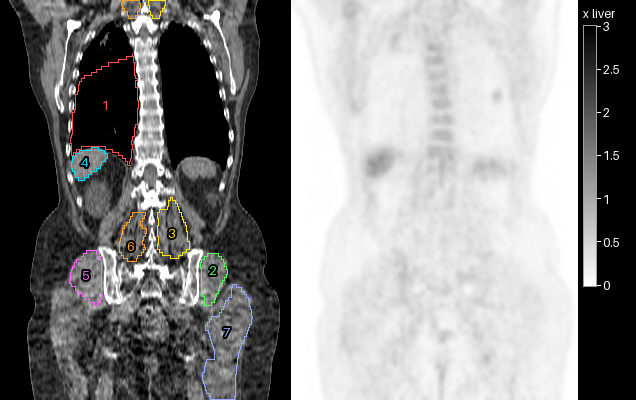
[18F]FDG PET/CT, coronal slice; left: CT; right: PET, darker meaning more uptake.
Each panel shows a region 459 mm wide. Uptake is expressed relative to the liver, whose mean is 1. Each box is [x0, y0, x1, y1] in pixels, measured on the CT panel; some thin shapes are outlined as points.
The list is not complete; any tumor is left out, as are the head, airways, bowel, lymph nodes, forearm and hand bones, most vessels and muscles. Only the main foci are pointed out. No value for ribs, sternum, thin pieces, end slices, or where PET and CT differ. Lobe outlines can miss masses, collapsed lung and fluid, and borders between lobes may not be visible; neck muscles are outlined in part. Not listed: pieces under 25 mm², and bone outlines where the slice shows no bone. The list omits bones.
The plane lies in the back part of the trunk.
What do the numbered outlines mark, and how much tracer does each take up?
1: right lower lobe, mean uptake 0.2 times the liver's
2: left gluteus medius, mean uptake 0.3 times the liver's
3: left deep back muscles, mean uptake 0.4 times the liver's
4: liver, mean uptake on this slice 1.0 times the whole liver's mean
5: right gluteus medius, mean uptake 0.3 times the liver's
6: right deep back muscles, mean uptake 0.3 times the liver's
7: left gluteus maximus, mean uptake 0.3 times the liver's
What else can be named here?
Right kidney: [87, 181, 101, 199]
Left lower lobe: [158, 47, 228, 168]; mean uptake 0.2 times the liver's
Left upper lobe: [160, 22, 201, 46]; mean uptake 0.3 times the liver's
Right upper lobe: [79, 22, 131, 77]; mean uptake 0.3 times the liver's
Spleen: [182, 156, 215, 180]; mean uptake 0.7 times the liver's
Right gluteus maximus: [52, 291, 87, 399]; mean uptake 0.4 times the liver's